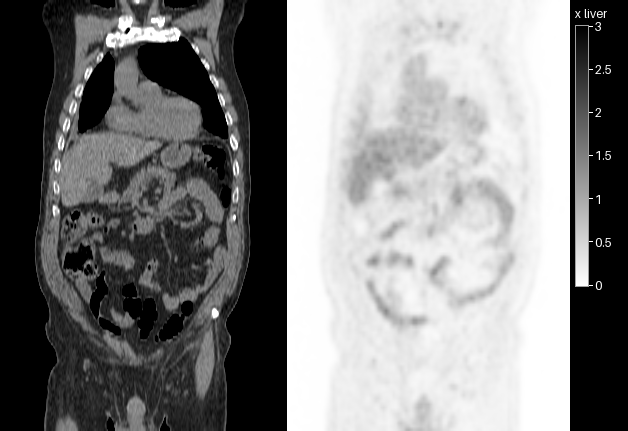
18F-FDG PET/CT, coronal slice; left: CT; right: PET, darker meaning more uptake.
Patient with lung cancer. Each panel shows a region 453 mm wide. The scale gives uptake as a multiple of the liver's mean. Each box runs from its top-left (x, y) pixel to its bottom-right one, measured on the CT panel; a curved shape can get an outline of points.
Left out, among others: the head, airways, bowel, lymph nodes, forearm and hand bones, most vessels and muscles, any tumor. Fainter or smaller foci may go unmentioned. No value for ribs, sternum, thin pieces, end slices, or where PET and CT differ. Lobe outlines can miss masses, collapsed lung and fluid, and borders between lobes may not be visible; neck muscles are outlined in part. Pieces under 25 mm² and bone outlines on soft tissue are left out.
The plane lies in the front part of the trunk.
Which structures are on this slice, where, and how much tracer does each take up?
| Structure | Location | Uptake |
|---|---|---|
| gallbladder | (81, 181) to (102, 202) | mean uptake 0.3 times the liver's |
| liver | (60, 131) to (161, 205) | mean uptake on this slice 1.0 times the whole liver's mean |
| right middle lobe | (78, 94) to (111, 130) | mean uptake 0.3 times the liver's |
| left upper lobe | (139, 37) to (226, 136) | mean uptake 0.2 times the liver's |
| right upper lobe | (83, 53) to (114, 99) | mean uptake 0.2 times the liver's |
| pancreas | (120, 166) to (175, 202) | mean uptake 0.6 times the liver's |
| stomach | (161, 144) to (191, 168) | mean uptake 0.4 times the liver's |
| myocardium | (149, 97) to (202, 143) | mean uptake 0.5 times the liver's |
| right atrium | (106, 91) to (131, 133) | mean uptake 0.7 times the liver's |
| left ventricle | (163, 103) to (196, 136) | mean uptake 0.7 times the liver's |
| right ventricle | (131, 91) to (163, 136) | mean uptake 0.7 times the liver's |
| aorta | (115, 59) to (141, 102) | mean uptake 0.7 times the liver's |
| portal and splenic vein | (155, 187) to (161, 193) and (134, 194) to (141, 196) and (111, 159) to (116, 161) | - |
| pulmonary artery | (139, 81) to (159, 93) | mean uptake 0.7 times the liver's |
| left ilium | (213, 309) to (217, 318) | - |
| left clavicle | (152, 16) to (163, 27) | - |
| right clavicle | (119, 16) to (132, 30) | - |
| sternum | (123, 28) to (160, 43) | - |
| right ribs | (106, 34) to (111, 46) and (97, 53) to (102, 61) and (85, 69) to (91, 77) and (76, 84) to (82, 96) and (70, 103) to (75, 111) and (63, 119) to (69, 130) and (59, 137) to (63, 149) and (55, 159) to (59, 171) and (54, 181) to (58, 193) and (53, 206) to (54, 214) | - |
| left ribs | (172, 28) to (179, 40) and (192, 44) to (198, 52) and (202, 59) to (208, 68) and (210, 75) to (217, 86) and (218, 94) to (223, 105) and (226, 112) to (231, 124) and (230, 137) to (237, 149) and (233, 162) to (238, 174) and (233, 187) to (237, 199) | - |